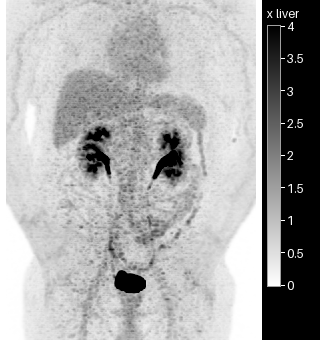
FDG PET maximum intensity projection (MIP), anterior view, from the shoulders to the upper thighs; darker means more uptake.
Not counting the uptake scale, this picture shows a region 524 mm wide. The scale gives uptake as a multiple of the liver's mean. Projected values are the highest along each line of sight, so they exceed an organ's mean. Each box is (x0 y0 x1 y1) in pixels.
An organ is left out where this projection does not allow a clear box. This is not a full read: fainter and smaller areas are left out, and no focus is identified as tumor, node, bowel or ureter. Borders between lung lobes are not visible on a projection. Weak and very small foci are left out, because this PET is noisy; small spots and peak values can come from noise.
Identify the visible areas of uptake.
Visible uptake, head to foot:
Left thyroid lobe: (140 0 149 5); projected value about 1.1 x the liver's mean
Liver: (52 67 156 153); projected value about 1.6 x the liver's mean
Spleen: (156 91 208 138); projected value about 1.3 x the liver's mean
Right kidney: (73 119 117 182); peak over 4 x liver, where the scale ends
Left kidney: (152 125 197 189); peak over 4 x liver, where the scale ends
Urinary bladder: (112 269 146 295); peak over 4 x liver, where the scale ends
Further increased uptake at (141 228 160 242) and (107 236 114 256) (brightest of these: peak uptake 3.7 times the liver's mean) lies outside the named organs, though on this projection it may overlap them.